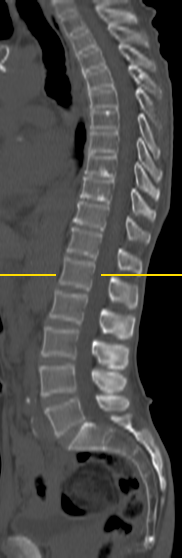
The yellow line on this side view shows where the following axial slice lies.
The line runs through the body of L1.
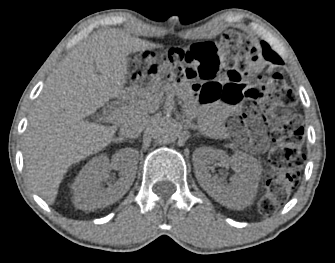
Transverse CT slice, soft-tissue window.
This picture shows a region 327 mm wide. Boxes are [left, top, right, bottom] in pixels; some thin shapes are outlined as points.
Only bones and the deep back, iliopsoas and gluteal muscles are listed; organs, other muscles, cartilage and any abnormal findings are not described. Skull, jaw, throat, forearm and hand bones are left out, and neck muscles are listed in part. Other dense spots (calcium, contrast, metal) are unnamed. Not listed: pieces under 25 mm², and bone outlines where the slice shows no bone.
[{"structure": "part of T12", "location": "[161, 224, 169, 229] and [174, 202, 180, 207]"}, {"structure": "L1 vertebra", "location": "[136, 148, 198, 213]"}, {"structure": "left 8th rib", "location": "[300, 88, 309, 106]"}, {"structure": "left 9th rib", "location": "[308, 127, 314, 143]"}, {"structure": "left 10th rib", "location": "[305, 163, 311, 178]"}, {"structure": "left 11th rib", "location": "[282, 199, 295, 212]"}, {"structure": "left 12th rib", "location": "[227, 220, 243, 226]"}, {"structure": "right 8th rib", "location": "[30, 82, 41, 98]"}, {"structure": "right 9th rib", "location": "[19, 119, 26, 132]"}, {"structure": "right 10th rib", "location": "[16, 153, 21, 170]"}, {"structure": "right 11th rib", "location": "[35, 196, 49, 210]"}, {"structure": "right 12th rib", "location": "[94, 214, 113, 223]"}, {"structure": "left deep back muscles", "location": "[174, 207, 240, 243]"}, {"structure": "right deep back muscles", "location": "[94, 208, 158, 240]"}]